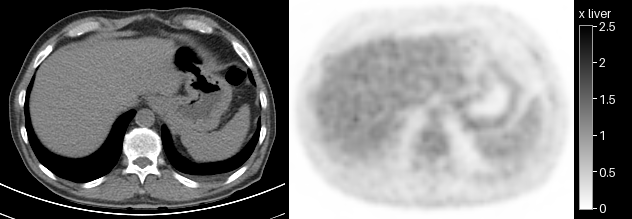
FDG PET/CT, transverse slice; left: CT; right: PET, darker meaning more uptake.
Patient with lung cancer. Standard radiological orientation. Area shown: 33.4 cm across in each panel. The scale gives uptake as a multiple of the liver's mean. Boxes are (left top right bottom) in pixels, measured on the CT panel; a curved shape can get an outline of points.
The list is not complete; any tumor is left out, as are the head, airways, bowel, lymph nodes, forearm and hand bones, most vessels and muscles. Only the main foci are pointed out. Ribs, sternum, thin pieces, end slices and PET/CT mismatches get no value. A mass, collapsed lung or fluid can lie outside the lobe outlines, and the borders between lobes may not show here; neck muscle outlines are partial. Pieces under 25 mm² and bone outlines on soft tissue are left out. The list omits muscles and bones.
Level of the lung bases and upper abdomen.
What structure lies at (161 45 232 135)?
Stomach, mean uptake 0.6 times the liver's.
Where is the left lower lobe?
Outline 258,121 259,136 254,149 238,167 227,172 207,176 182,172 171,163 162,142 161,128 164,125 173,149 184,159 194,164 225,161 232,159 247,146 255,135 and (249 73 254 82).
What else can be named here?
Liver: (29 37 183 156); here 0.9 times the whole liver's mean
Spleen: (180 105 248 160); mean uptake 0.8 times the liver's
Aorta: (134 109 154 126); mean uptake 0.8 times the liver's
Right lower lobe: outline 32,79 27,96 27,112 33,135 47,151 65,159 78,160 95,153 105,144 120,116 134,111 124,130 118,158 108,172 90,181 77,182 60,177 41,163 30,145 25,127 25,96; mean uptake 0.5 times the liver's
Inferior vena cava: (115 101 127 112)